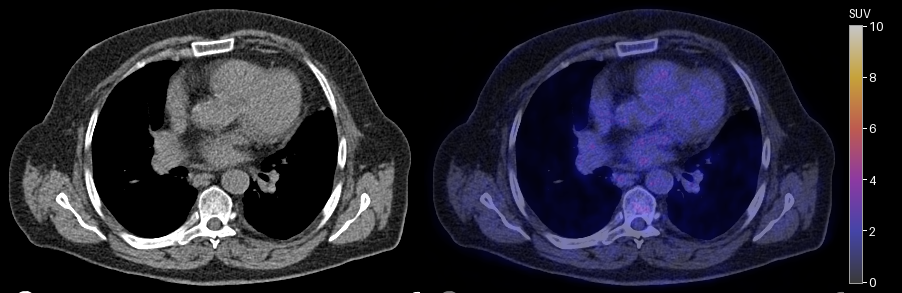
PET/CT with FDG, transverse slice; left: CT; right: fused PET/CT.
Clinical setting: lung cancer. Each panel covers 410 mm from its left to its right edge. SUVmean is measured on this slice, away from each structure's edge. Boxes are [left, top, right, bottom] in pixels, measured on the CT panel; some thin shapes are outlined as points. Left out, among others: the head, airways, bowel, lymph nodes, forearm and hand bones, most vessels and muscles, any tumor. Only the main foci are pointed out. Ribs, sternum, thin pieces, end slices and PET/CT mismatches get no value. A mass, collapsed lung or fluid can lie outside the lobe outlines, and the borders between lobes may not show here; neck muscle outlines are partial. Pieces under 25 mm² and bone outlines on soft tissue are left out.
The slice passes through the chest.
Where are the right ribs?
At [85, 110, 97, 148] and [87, 172, 101, 215] and outline 195,213 196,221 172,245 138,248 124,237 130,235 142,240 166,237 186,225.
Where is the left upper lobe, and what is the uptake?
At [262, 109, 337, 188]; SUVmean 0.7.
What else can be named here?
Left scapula: [330, 193, 369, 239]
Right middle lobe: outline 168,73 170,74 167,76 164,89 161,123 151,131 148,125 151,106 155,103
Right upper lobe: [91, 61, 177, 231]; SUVmean 0.5
Right atrium: [165, 78, 189, 119]; SUVmean 1.5
Sternum: [192, 38, 233, 55]
Left deep back muscles: [219, 238, 261, 260]; SUVmean 0.8
Left ventricle: [248, 81, 287, 128] and [233, 107, 238, 119]; SUVmean 1.9
Vertebrae (parts of two levels): [179, 187, 235, 243] and [210, 240, 218, 246]; SUVmean 2.0
Left atrium: [199, 129, 249, 163]; SUVmean 2.1
Left lower lobe: [244, 175, 329, 239]; SUVmean 0.7
Aorta: [191, 100, 230, 126] and [221, 169, 249, 194]; SUVmean 1.8
Right deep back muscles: [173, 238, 210, 260]; SUVmean 1.0
Right ventricle: [196, 59, 264, 99]; SUVmean 1.7
Right lower lobe: [133, 176, 197, 237]; SUVmean 0.7
Pulmonary artery: [158, 149, 183, 168]; SUVmean 1.8
Right scapula: outline 60,193 66,196 69,204 80,218 87,225 95,227 103,237 81,225 69,209 57,202 56,198
Myocardium: [233, 70, 301, 140]; SUVmean 1.5
Left ribs: [308, 63, 335, 112] and [338, 140, 344, 168] and [318, 184, 340, 228]